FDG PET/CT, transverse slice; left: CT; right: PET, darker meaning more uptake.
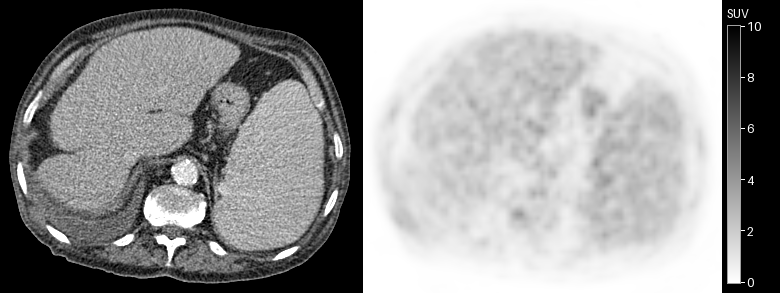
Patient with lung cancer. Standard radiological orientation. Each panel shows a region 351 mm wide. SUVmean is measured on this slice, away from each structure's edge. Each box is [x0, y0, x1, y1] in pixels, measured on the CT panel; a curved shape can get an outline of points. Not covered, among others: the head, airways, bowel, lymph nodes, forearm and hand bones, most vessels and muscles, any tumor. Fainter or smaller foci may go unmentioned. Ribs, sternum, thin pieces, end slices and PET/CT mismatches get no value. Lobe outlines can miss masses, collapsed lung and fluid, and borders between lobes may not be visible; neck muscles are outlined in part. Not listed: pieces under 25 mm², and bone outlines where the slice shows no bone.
Abdominal level.
| Structure | Location | Uptake |
|---|---|---|
| liver | [36, 26, 240, 212] | SUVmean about 2.1 |
| spleen | [215, 80, 323, 250] | SUVmean about 2.3 |
| stomach | [213, 82, 249, 130] | SUVmean about 2.6; in or next to it: peak SUV 4.2 in this picture |
| aorta | [172, 160, 197, 184] | SUVmean about 2.2 |
| inferior vena cava | [128, 149, 146, 161] | - |
| left deep back muscles | [176, 245, 231, 272] | SUVmean about 0.7 |
| right deep back muscles | [110, 243, 163, 265] | SUVmean about 0.7 |
| vertebra | [144, 197, 204, 227] and [158, 236, 184, 265] | - |
| right ribs | [24, 94, 40, 121] and [18, 162, 24, 191] and [47, 225, 67, 242] and [115, 235, 133, 245] | - |
| left ribs | [335, 134, 341, 156] and [325, 188, 337, 213] and [212, 242, 226, 255] and [275, 246, 298, 258] | - |